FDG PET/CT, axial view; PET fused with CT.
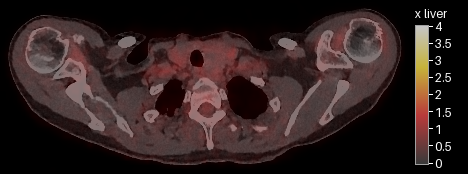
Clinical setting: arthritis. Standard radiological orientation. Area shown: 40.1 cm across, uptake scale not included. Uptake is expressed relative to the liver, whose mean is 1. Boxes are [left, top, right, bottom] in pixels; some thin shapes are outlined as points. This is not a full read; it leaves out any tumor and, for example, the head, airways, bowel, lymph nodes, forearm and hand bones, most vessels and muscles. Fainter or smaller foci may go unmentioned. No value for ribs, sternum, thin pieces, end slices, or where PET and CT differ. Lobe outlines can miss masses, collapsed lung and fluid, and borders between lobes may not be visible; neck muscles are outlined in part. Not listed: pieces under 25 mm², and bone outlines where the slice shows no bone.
Lower neck and top of the chest.
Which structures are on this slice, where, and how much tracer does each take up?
Upper lobe of the left lung, [227, 75, 270, 120], about 0.2 x liver. The upper lobe of the right lung is at [153, 78, 186, 120]. Left lobe of the thyroid at [199, 44, 213, 68]. The right lobe of the thyroid is at [181, 44, 199, 63]. Left paraspinal muscles, [213, 122, 235, 146], about 0.3 x liver. The right paraspinal muscles are at [176, 119, 203, 146], about 0.3 x liver. Left clavicle: [276, 37, 293, 47]. Right clavicle at [121, 35, 140, 45]. Left humerus [343, 17, 382, 63]: about 0.1 x liver. The right humerus is at [25, 26, 69, 73], about 0.2 x liver. Left scapula outline 326,29 333,31 330,48 345,52 356,67 334,73 329,82 305,103 298,122 288,134 291,117 325,77 317,63 317,44 and outline 336,77 347,81 347,90 330,109 329,122 317,125 317,120 330,103 333,94 331,83: about 0.3 x liver. Right scapula outline 65,58 81,64 84,85 90,96 104,101 115,117 124,121 130,136 113,129 101,131 91,125 91,117 84,107 68,96 68,81 51,77: about 0.3 x liver. Vertebrae (parts of three levels) [197, 80, 212, 85] and [191, 87, 221, 108] and outline 217,112 217,115 221,115 223,112 224,116 223,119 213,124 210,134 212,149 208,149 204,129 191,119 190,115 195,114 202,120 210,121 and [227, 123, 236, 133]: about 0.6 x liver. Right ribs: [150, 84, 163, 94] and [183, 93, 189, 101] and [144, 110, 160, 121]. Left ribs: [250, 76, 263, 86] and [221, 91, 227, 99] and [268, 98, 278, 111] and [256, 127, 265, 131].